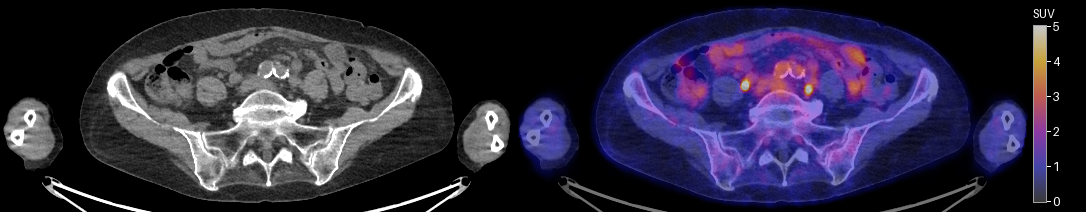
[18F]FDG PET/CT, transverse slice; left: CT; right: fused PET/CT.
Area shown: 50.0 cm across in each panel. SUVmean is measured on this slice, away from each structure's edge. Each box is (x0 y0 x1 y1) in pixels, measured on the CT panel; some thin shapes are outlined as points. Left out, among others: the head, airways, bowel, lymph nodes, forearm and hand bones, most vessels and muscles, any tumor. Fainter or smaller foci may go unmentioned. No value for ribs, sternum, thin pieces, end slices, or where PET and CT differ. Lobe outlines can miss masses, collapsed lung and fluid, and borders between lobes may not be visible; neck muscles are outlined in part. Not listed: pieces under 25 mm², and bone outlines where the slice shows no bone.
The slice passes through the pelvis.
On this slice:
- Left common iliac artery: (273 64 298 84)
- Right common iliac artery: (258 62 272 78)
- Left iliac vein: (256 80 280 90)
- Right iliac vein: (237 76 256 95)
- Left paraspinal muscles: (274 166 306 184); mean SUV 1.0
- Right paraspinal muscles: (229 167 261 186); mean SUV 1.1
- Right gluteus maximus: (172 161 191 177)
- Left gluteus medius: outline 406,100 413,106 406,121 367,145 352,159 343,159 346,145 357,129 378,121; mean SUV 0.8
- Right gluteus medius: outline 114,105 126,108 180,138 190,151 191,162 186,163 128,130 115,117; mean SUV 0.8
- Left iliacus muscle: outline 394,89 391,100 373,115 343,124 334,121 351,107 371,107; mean SUV 1.0
- Left psoas muscle: (301 71 326 99); mean SUV 1.0
- Right psoas muscle: (196 77 225 104); mean SUV 0.8
- Right iliacus muscle: outline 139,98 151,106 179,113 199,124 199,127 188,128 157,118 140,105; mean SUV 1.0
- Left iliac bone: outline 409,67 420,79 421,90 417,97 406,99 374,121 354,127 345,139 336,169 326,182 316,184 316,177 309,168 314,152 328,144 334,129 381,112 395,97; mean SUV 1.3
- Right iliac bone: outline 116,72 124,74 135,101 157,121 200,134 202,145 222,168 216,189 207,189 200,183 194,172 190,145 181,133 149,120 109,93 108,82; mean SUV 1.2
- Sacrum: (202 115 331 167) and outline 281,150 290,153 291,161 278,159 271,167 268,180 265,169 259,162 243,164 243,158 249,152 269,164; mean SUV 1.1
- Vertebra: (234 90 302 114); mean SUV 1.8
There is also increased uptake at (226 81 232 89) (peak above the display maximum of SUV 5), outside the named organs.